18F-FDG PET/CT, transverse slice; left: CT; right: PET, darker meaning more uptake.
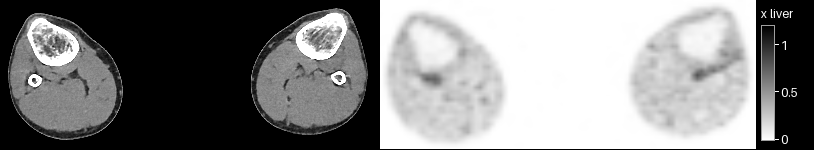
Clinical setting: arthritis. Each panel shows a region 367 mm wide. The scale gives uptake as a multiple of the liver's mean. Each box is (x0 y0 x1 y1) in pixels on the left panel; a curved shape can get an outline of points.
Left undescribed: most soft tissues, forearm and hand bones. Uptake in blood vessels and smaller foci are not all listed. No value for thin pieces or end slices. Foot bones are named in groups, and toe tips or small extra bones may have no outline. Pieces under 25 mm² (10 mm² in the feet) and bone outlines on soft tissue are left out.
Lower legs.
Structures:
- Left fibula: (331 71 346 84)
- Right fibula: (29 74 42 87)
- Left tibia: (296 12 347 59); mean uptake 0.1 times the liver's
- Right tibia: (27 19 78 65); mean uptake 0.1 times the liver's